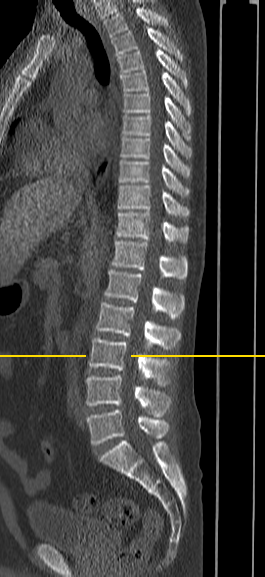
Sagittal CT along the spine; the yellow line, broken over the vertebra, marks the level of the next picture.
The line runs through the body of L3.
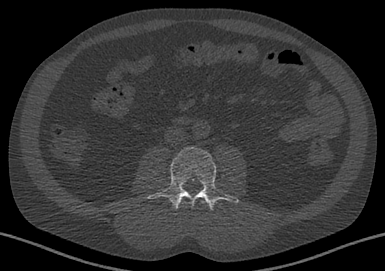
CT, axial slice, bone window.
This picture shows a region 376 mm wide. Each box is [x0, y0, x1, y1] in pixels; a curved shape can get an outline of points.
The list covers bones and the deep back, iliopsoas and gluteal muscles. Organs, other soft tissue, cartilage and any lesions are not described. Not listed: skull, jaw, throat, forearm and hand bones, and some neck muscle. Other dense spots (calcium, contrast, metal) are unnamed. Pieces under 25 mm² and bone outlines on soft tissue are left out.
On this slice:
L3 vertebra: [148, 146, 237, 208]
Left deep back muscles: [197, 203, 267, 248]
Right deep back muscles: [118, 202, 188, 247]
Left psoas: [215, 145, 245, 193]
Right psoas: [135, 146, 170, 190]